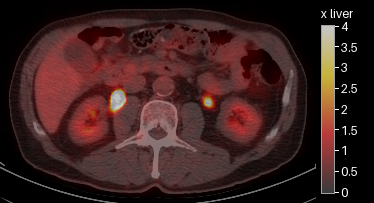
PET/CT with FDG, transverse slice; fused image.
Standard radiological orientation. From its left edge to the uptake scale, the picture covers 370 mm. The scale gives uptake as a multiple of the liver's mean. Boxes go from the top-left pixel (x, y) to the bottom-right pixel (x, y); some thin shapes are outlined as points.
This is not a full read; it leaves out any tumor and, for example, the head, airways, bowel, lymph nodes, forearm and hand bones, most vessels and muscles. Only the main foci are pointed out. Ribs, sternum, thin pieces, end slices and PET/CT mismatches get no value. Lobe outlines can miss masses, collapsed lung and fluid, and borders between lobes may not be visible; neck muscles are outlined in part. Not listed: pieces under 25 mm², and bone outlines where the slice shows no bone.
Abdominal level.
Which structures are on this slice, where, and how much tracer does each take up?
[{"structure": "gallbladder", "location": "(63, 37) to (95, 72)", "uptake": "mean uptake 0.6 times the liver's"}, {"structure": "left kidney", "location": "(216, 97) to (259, 141)", "uptake": "mean uptake 0.8 times the liver's"}, {"structure": "right kidney", "location": "(68, 96) to (107, 143)", "uptake": "mean uptake 1.1 times the liver's"}, {"structure": "liver", "location": "(35, 27) to (81, 132)", "uptake": "here 0.9 times the whole liver's mean"}, {"structure": "pancreas", "location": "(123, 55) to (156, 69)"}, {"structure": "aorta", "location": "(153, 77) to (174, 95)", "uptake": "mean uptake 0.6 times the liver's"}, {"structure": "inferior vena cava", "location": "(123, 75) to (145, 92)", "uptake": "mean uptake 0.6 times the liver's"}, {"structure": "left deep back muscles", "location": "(161, 149) to (226, 183)", "uptake": "mean uptake 0.3 times the liver's"}, {"structure": "right deep back muscles", "location": "(85, 148) to (151, 182)", "uptake": "mean uptake 0.3 times the liver's"}, {"structure": "left psoas", "location": "(181, 104) to (201, 140)", "uptake": "mean uptake 0.3 times the liver's"}, {"structure": "right psoas", "location": "(113, 97) to (138, 134)", "uptake": "mean uptake 0.4 times the liver's"}, {"structure": "vertebra", "location": "outline (152, 101) (167, 102) (175, 108) (174, 134) (194, 149) (177, 144) (160, 145) (157, 151) (156, 177) (152, 175) (155, 150) (150, 143) (130, 142) (117, 147) (138, 134) (142, 111)", "uptake": "mean uptake 0.5 times the liver's"}, {"structure": "right rib", "location": "(34, 123) to (43, 134)"}, {"structure": "left rib", "location": "(266, 129) to (276, 140)"}]
Further areas of uptake in the abdomen or pelvis: (109, 89) to (125, 112) and (203, 96) to (212, 107); highest among them: peak above 4 times the liver's mean, the top of the scale.